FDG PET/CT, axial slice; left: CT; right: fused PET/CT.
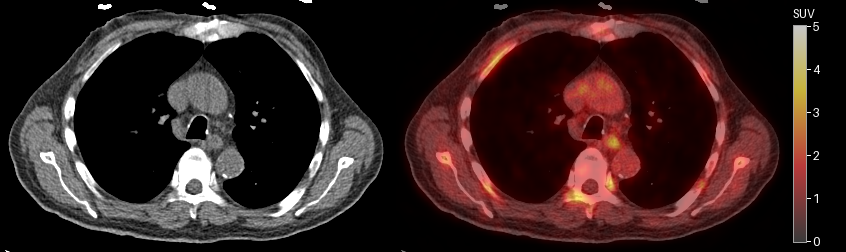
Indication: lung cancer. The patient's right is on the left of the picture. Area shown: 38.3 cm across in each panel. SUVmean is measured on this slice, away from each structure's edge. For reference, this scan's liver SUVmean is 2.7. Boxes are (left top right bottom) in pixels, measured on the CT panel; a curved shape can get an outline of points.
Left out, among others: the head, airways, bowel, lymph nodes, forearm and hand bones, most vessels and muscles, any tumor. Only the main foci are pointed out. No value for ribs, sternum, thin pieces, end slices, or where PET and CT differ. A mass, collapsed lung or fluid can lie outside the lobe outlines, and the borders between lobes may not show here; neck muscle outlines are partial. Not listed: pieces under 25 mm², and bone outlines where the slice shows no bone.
The slice passes through the chest.
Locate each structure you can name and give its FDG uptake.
| Structure | Location | Uptake |
|---|---|---|
| left lower lobe | (224 155 303 206) | SUVmean about 0.4, well below the liver |
| right lower lobe | (81 144 188 202) | SUVmean about 0.4, well below the liver |
| left upper lobe | (204 33 319 169) | SUVmean about 0.4, well below the liver |
| right upper lobe | (75 33 202 149) | SUVmean about 0.4, well below the liver |
| aorta | (187 73 228 114) and (217 146 243 177) | SUVmean about 1.8, below the liver |
| left deep back muscles | (200 203 229 223) | SUVmean about 1.0 |
| right deep back muscles | (155 201 188 222) | SUVmean about 1.1 |
| left scapula | outline 342,157 349,157 352,162 339,171 334,182 316,202 296,213 304,205 316,200 324,192 334,178 338,169 338,162 | - |
| right scapula | outline 43,152 53,154 64,184 74,196 88,204 95,216 64,188 56,168 41,158 40,154 | - |
| sternum | (192 20 222 40) | - |
| vertebrae (parts of two levels) | (184 149 206 160) and outline 183,156 187,163 208,164 208,188 225,205 206,199 196,203 183,199 164,203 169,193 180,185 and (190 207 196 217) | SUVmean about 1.9 |
| right ribs | (83 44 116 80) and (66 98 74 119) and (66 129 76 151) and (77 164 100 197) and (171 172 176 187) | - |
| left ribs | (298 63 322 100) and (320 123 328 145) and (309 153 320 177) and (211 175 216 189) and (270 190 303 216) | - |